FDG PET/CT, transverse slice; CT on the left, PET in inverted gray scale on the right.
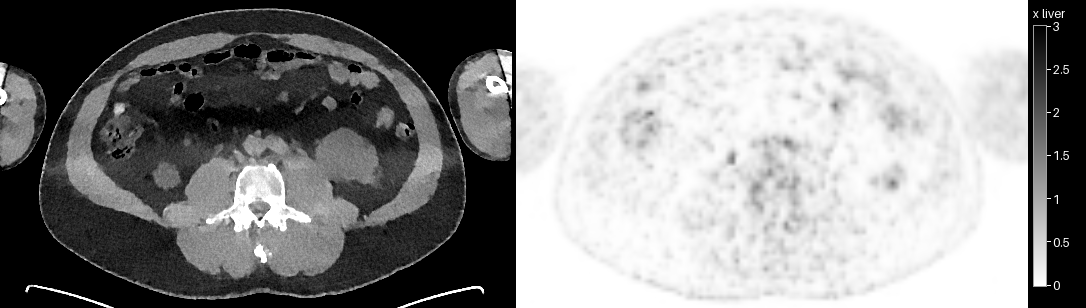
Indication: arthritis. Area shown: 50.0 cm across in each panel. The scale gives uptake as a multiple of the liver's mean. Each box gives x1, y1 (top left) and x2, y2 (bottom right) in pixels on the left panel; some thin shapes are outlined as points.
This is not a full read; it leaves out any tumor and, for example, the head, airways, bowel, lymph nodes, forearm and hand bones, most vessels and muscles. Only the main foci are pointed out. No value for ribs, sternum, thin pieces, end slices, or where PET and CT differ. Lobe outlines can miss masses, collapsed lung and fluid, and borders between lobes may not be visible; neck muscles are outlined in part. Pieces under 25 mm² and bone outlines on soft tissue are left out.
Abdomen.
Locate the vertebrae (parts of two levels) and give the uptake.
At x1=206 y1=166 x2=309 y2=231 and x1=256 y1=247 x2=261 y2=254; mean uptake 0.7 times the liver's.
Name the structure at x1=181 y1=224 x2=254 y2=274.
Right deep back muscles, mean uptake 0.2 times the liver's.
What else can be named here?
Left kidney: x1=341 y1=134 x2=375 y2=182
Inferior vena cava: x1=235 y1=138 x2=251 y2=154
Left deep back muscles: x1=271 y1=221 x2=339 y2=272; mean uptake 0.2 times the liver's
Left psoas: x1=284 y1=158 x2=328 y2=207; mean uptake 0.3 times the liver's
Aorta: x1=245 y1=135 x2=263 y2=154
Right psoas: x1=186 y1=159 x2=231 y2=207; mean uptake 0.2 times the liver's
Right kidney: x1=155 y1=167 x2=175 y2=185